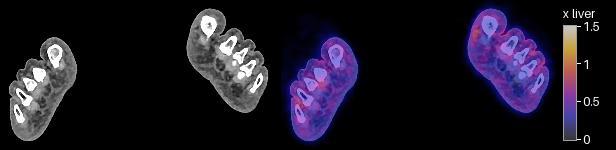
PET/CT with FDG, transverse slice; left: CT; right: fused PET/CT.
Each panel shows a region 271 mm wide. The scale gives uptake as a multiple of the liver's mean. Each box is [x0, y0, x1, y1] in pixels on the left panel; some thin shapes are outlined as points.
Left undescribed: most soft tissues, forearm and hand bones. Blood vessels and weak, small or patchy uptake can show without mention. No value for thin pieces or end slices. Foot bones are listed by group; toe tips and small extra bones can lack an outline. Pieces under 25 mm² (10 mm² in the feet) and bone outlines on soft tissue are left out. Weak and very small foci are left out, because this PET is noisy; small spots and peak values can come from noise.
The slice passes through the ankles or feet.
Left metatarsal and toe bones at [202, 15, 218, 35] and [220, 34, 238, 53] and [239, 59, 258, 78] and [234, 47, 248, 63] and [251, 73, 264, 90]. The right metatarsal and toe bones are at [47, 42, 61, 66] and [24, 67, 44, 90] and [14, 87, 32, 104] and [13, 104, 24, 121].